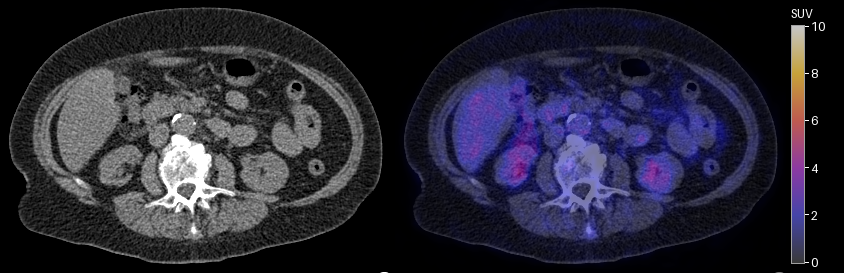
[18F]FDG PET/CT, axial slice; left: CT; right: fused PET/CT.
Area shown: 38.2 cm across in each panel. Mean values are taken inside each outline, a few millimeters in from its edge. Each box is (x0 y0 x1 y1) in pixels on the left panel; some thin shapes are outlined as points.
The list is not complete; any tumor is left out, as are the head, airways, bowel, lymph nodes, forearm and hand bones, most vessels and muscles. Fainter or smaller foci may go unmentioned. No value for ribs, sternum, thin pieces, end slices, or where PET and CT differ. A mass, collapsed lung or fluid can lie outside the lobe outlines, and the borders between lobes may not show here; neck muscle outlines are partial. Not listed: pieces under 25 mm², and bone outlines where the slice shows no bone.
Abdomen.
Structures:
Gallbladder: (115 75 130 92)
Left kidney: (240 152 288 192); SUVmean about 2.3
Right kidney: (98 144 141 185); SUVmean about 2.6
Liver: (57 69 121 171) and (151 57 187 65); SUVmean about 2.1
Pancreas: (152 95 188 114); SUVmean about 1.8
Stomach: (223 57 259 85); SUVmean about 0.3
Aorta: (171 113 194 134); SUVmean about 2.0
Inferior vena cava: (149 124 168 146); SUVmean about 1.7
Left deep back muscles: (200 197 262 236); SUVmean about 0.8
Right deep back muscles: (122 209 188 237); SUVmean about 1.0
Left psoas: (214 155 234 186); SUVmean about 0.8
Right psoas: (142 153 161 194); SUVmean about 1.0
Vertebrae (parts of two levels): outline 175,135 187,140 191,146 201,144 204,152 210,155 210,165 204,169 202,180 208,186 230,190 233,196 225,192 210,197 198,196 191,204 191,211 179,200 173,206 162,203 146,206 168,194 160,166 174,148 172,137 and (198 200 207 206) and (177 204 182 209); SUVmean about 1.5
Increased uptake in or close to the right kidney lies at (121 165 127 175); peak SUV 4.4 in this picture.